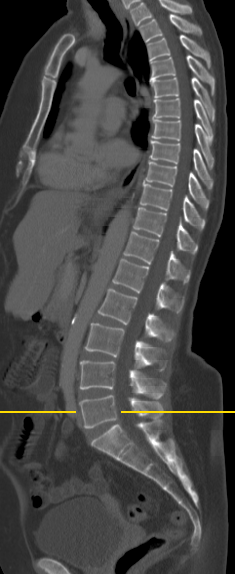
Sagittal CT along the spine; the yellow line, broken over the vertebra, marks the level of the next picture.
The line crosses the L5 vertebral body.
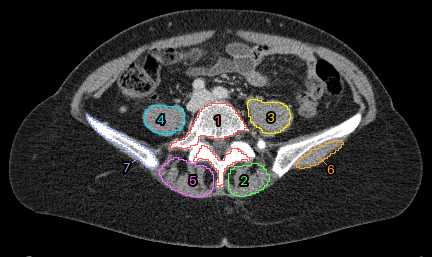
Transverse CT slice, soft-tissue window.
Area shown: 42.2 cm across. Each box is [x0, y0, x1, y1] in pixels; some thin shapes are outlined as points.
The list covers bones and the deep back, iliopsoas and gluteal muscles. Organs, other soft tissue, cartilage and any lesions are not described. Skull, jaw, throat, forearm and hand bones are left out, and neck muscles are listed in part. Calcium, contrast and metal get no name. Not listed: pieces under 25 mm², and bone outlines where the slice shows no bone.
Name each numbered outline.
1: L5 vertebra
2: left deep back muscles
3: left psoas
4: right psoas
5: right deep back muscles
6: left gluteus medius
7: right ilium
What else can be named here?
Left ilium: outline 358,113 360,121 350,132 308,148 283,175 274,172 273,165 282,146 312,139
Sacrum: [258, 140, 264, 147]
Right gluteus medius: [113, 145, 132, 156]